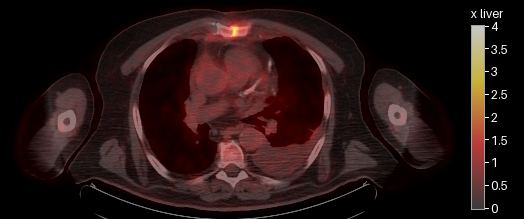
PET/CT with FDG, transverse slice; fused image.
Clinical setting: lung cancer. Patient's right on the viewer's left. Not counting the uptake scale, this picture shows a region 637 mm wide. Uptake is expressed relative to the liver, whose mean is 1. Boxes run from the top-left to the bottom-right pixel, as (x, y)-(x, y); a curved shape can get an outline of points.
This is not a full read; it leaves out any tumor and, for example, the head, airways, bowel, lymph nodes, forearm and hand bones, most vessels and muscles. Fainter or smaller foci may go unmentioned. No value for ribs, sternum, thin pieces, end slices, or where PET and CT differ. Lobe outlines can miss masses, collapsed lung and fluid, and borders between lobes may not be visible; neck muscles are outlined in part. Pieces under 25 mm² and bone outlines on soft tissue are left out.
The slice passes through the chest.
On this slice:
Left lower lobe: (279, 115)-(295, 130) and (299, 118)-(312, 125) and (296, 127)-(301, 131)
Right lower lobe: (150, 127)-(216, 173); mean uptake 0.3 times the liver's
Right middle lobe: (141, 81)-(186, 137); mean uptake 0.3 times the liver's
Left upper lobe: (265, 38)-(322, 124); mean uptake 0.3 times the liver's
Right upper lobe: (142, 40)-(194, 94); mean uptake 0.2 times the liver's
Myocardium: (263, 78)-(271, 88)
Right atrium: (192, 62)-(200, 75)
Aorta: (195, 65)-(225, 94) and (239, 127)-(263, 150); mean uptake 0.7 times the liver's
Main pulmonary artery: (224, 49)-(259, 88); mean uptake 0.6 times the liver's
Pulmonary artery: (188, 105)-(220, 127); mean uptake 0.6 times the liver's
Left deep back muscles: (237, 180)-(264, 194); mean uptake 0.4 times the liver's
Right deep back muscles: (200, 180)-(229, 194); mean uptake 0.3 times the liver's
Left humerus: (388, 104)-(405, 124); mean uptake 0.3 times the liver's
Right humerus: (58, 110)-(75, 131); mean uptake 0.4 times the liver's
Sternum: (219, 25)-(247, 38)
Vertebrae (parts of two levels): (220, 142)-(243, 167) and (219, 171)-(225, 175) and (239, 172)-(244, 175) and (216, 174)-(246, 186); mean uptake 0.9 times the liver's
Right ribs: (143, 46)-(164, 70) and (133, 107)-(141, 138) and outline (147, 155) (152, 156) (166, 170) (166, 174) (169, 178) (166, 178) (156, 170) (148, 159) and (196, 164)-(218, 183)
Left ribs: (309, 50)-(325, 72) and (324, 94)-(329, 118) and outline (322, 138) (323, 141) (316, 156) (306, 168) (308, 158) (317, 143) and (256, 175)-(279, 184)
There is a focus of increased uptake at the edge of the sternum (peak uptake 2.8 times the liver's mean), at (231, 23)-(239, 36).